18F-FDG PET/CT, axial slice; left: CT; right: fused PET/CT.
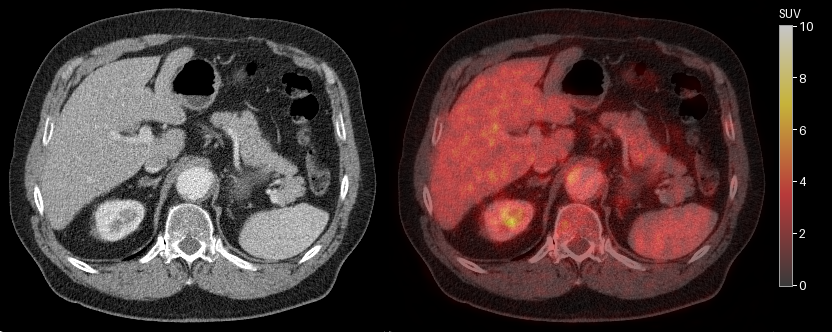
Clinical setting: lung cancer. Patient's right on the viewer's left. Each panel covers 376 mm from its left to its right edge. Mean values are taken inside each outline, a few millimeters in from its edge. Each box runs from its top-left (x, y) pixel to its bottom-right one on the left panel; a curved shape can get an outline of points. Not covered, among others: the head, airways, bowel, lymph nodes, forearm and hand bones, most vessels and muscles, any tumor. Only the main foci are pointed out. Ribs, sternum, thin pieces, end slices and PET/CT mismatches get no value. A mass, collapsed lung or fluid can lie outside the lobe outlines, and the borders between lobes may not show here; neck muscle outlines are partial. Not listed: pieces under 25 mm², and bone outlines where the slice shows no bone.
Abdomen.
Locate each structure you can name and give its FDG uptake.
Structures:
Right adrenal gland: (138, 177) to (160, 187)
Right kidney: (95, 200) to (143, 239); SUVmean about 4.3
Liver: (41, 46) to (194, 229); SUVmean about 3.1
Pancreas: outline (216, 113) (251, 114) (272, 152) (297, 168) (292, 176) (302, 177) (305, 193) (294, 201) (281, 204) (278, 191) (286, 185) (286, 174) (266, 165) (244, 161) (239, 145) (229, 131) (213, 124) (212, 116); SUVmean about 2.3
Spleen: (238, 203) to (329, 259); SUVmean about 2.7
Stomach: (172, 57) to (221, 109) and (229, 165) to (272, 199) and (232, 63) to (246, 82); SUVmean about 0.3
Aorta: (176, 166) to (212, 199); SUVmean about 3.2
Inferior vena cava: (144, 154) to (166, 172); SUVmean about 3.2
Portal and splenic vein: (110, 125) to (152, 142) and (269, 190) to (280, 204)
Left deep back muscles: (196, 260) to (282, 296); SUVmean about 1.0
Right deep back muscles: (102, 262) to (183, 295); SUVmean about 1.0
Vertebra: (161, 205) to (215, 262); SUVmean about 2.8
Right ribs: (42, 119) to (52, 144) and (35, 188) to (43, 215) and (139, 237) to (164, 262) and (70, 259) to (97, 272)
Left ribs: (336, 117) to (345, 139) and (341, 177) to (346, 199) and (216, 241) to (251, 267) and (299, 246) to (318, 262)
On PET there is increased uptake at (112, 208) to (132, 228), in or next to the right kidney (peak SUV 7.4 in this picture).